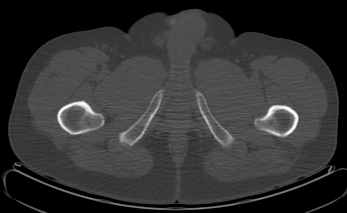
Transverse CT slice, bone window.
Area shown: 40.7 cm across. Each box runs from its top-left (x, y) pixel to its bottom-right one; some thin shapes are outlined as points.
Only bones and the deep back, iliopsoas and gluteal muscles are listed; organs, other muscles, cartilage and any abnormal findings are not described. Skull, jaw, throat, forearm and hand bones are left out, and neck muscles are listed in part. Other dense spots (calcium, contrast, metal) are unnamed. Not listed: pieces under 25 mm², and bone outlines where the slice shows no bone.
Pelvis.
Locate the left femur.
At (254, 104) to (298, 137).
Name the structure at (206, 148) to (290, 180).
Left gluteus maximus.
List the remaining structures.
Right inferior pubic (ischiopubic) ramus and ischium: outline (160, 90) (163, 91) (159, 106) (141, 137) (130, 146) (121, 144) (119, 134) (138, 120)
Right gluteus maximus: (68, 143) to (151, 176)
Right femur: (56, 100) to (104, 135)
Left inferior pubic (ischiopubic) ramus and ischium: outline (195, 91) (204, 97) (211, 114) (232, 136) (233, 142) (228, 147) (223, 147) (207, 126) (195, 100)